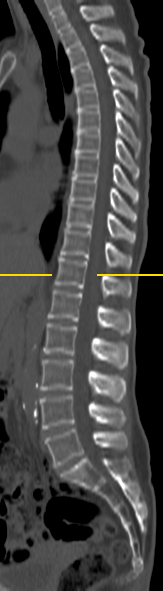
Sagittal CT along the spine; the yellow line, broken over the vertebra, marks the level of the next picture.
The line runs through the body of T12.
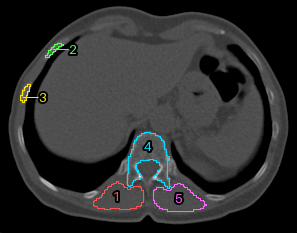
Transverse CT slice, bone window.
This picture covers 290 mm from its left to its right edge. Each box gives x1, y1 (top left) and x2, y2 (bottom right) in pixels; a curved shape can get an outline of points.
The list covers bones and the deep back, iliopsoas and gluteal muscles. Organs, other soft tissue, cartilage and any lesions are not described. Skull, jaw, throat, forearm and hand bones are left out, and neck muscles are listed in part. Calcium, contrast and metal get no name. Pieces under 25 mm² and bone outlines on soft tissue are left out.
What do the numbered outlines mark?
1: right paraspinal muscles
2: right rib 7
3: right rib 8
4: T12
5: left paraspinal muscles
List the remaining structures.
Left rib 7: x1=248 y1=53 x2=261 y2=68
Left rib 8: x1=267 y1=89 x2=273 y2=103
Left rib 9: x1=273 y1=123 x2=278 y2=139
Left rib 10: x1=253 y1=163 x2=266 y2=180
Left rib 11: x1=205 y1=195 x2=224 y2=200
Left rib 12: x1=170 y1=162 x2=176 y2=174
Right rib 9: x1=17 y1=127 x2=24 y2=151
Right rib 10: x1=40 y1=178 x2=56 y2=191
Right rib 11: x1=85 y1=190 x2=98 y2=197
Right rib 12: x1=118 y1=161 x2=126 y2=174